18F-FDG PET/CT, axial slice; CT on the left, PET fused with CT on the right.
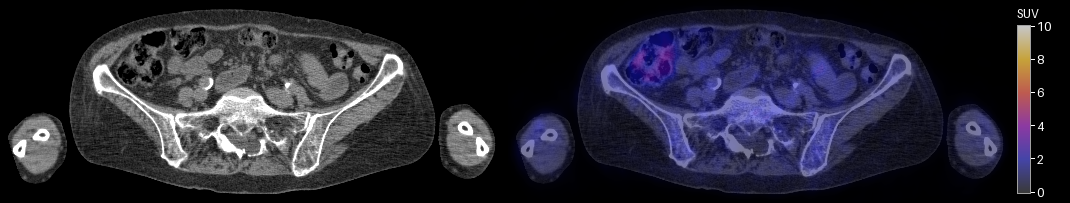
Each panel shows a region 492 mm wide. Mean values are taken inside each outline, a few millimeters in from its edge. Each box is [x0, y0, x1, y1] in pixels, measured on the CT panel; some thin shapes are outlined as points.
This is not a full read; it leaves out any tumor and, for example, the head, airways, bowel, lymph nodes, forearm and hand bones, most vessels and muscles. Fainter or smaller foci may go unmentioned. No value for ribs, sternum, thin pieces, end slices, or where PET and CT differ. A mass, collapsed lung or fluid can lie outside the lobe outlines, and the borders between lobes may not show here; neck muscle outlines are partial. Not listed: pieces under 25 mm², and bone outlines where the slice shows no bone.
Pelvic level.
| Structure | Location | Uptake |
|---|---|---|
| left iliac artery | [284, 81, 300, 92] | - |
| right iliac artery | [200, 76, 213, 89] | - |
| left iliac vein | [266, 87, 293, 106] | SUVmean about 1.5 |
| right iliac vein | [195, 87, 208, 100] | - |
| left deep back muscles | [246, 155, 285, 175] | SUVmean about 0.9 |
| right deep back muscles | [189, 147, 233, 174] | SUVmean about 0.8 |
| left gluteus maximus | [324, 145, 345, 163] | - |
| left gluteus medius | outline 392,81 399,82 393,101 355,129 339,146 326,148 329,133 338,119 | SUVmean about 0.7 |
| right gluteus medius | outline 107,95 119,96 131,102 150,119 159,141 154,143 143,127 109,101 | SUVmean about 0.8 |
| left iliacus | [317, 85, 367, 111] | - |
| left psoas | [294, 89, 308, 103] | - |
| right psoas | [178, 87, 196, 103] | SUVmean about 1.3 |
| right iliacus | [154, 104, 168, 109] | - |
| left ilium | outline 386,55 396,55 400,59 402,74 338,114 323,136 317,165 307,174 295,175 292,159 306,134 311,116 342,109 357,98 372,83 | SUVmean about 1.6 |
| right ilium | outline 100,64 105,64 123,88 144,104 173,115 180,148 187,153 179,166 171,165 161,157 160,133 152,119 133,101 114,92 100,94 97,91 94,70 | SUVmean about 1.6 |
| sacrum | [175, 95, 310, 158] | SUVmean about 1.5 |